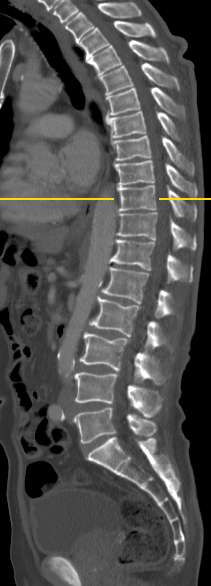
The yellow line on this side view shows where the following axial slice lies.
The line runs through the body of T10.
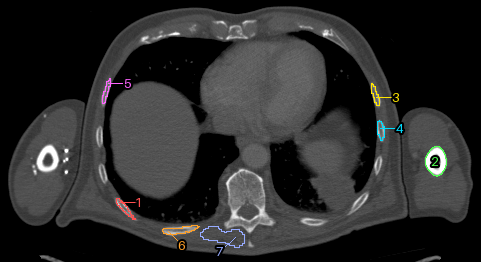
CT, axial slice, bone window.
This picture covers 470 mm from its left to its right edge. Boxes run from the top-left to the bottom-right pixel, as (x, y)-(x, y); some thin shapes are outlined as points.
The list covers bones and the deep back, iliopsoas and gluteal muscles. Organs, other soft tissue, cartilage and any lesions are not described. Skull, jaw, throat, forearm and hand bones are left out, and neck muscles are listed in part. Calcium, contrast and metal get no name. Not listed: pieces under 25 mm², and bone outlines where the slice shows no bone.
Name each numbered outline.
1: right 9th rib
2: left humerus
3: left 6th rib
4: left 7th rib
5: right 6th rib
6: right 10th rib
7: right deep back muscles
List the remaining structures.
T10 vertebra: (225, 169)-(273, 233)
Left 5th rib: (322, 29)-(347, 48)
Left 8th rib: (374, 155)-(381, 174)
Left 9th rib: (350, 192)-(369, 213)
Left 10th rib: (302, 218)-(327, 225)
Right 5th rib: (142, 37)-(149, 42)
Right 7th rib: (96, 126)-(102, 146)
Right 8th rib: (99, 163)-(107, 182)
Sternum: (223, 23)-(250, 38)
Right humerus: (34, 143)-(59, 173)
Left deep back muscles: (254, 220)-(304, 245)